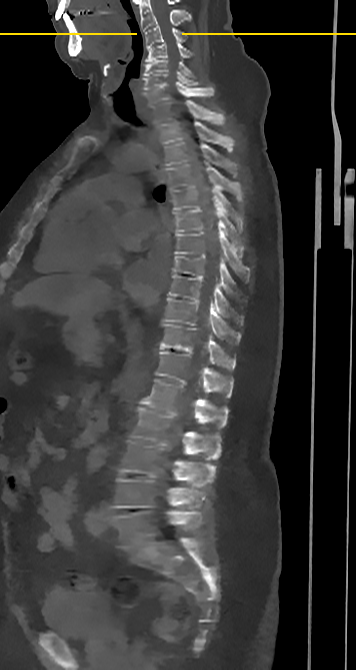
Sagittal CT along the spine; the yellow line, broken over the vertebra, marks the level of the next picture.
The slice is at C3.
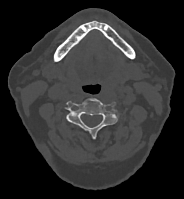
CT, axial slice, bone window.
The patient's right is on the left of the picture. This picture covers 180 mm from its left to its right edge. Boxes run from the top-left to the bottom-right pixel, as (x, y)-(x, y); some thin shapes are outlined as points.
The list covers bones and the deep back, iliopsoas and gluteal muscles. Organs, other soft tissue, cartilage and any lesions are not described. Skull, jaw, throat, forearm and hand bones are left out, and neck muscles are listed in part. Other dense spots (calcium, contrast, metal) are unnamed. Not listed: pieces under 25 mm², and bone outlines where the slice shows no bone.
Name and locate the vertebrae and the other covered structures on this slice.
C3 vertebra: (66, 99)-(120, 142) and (63, 102)-(71, 108)